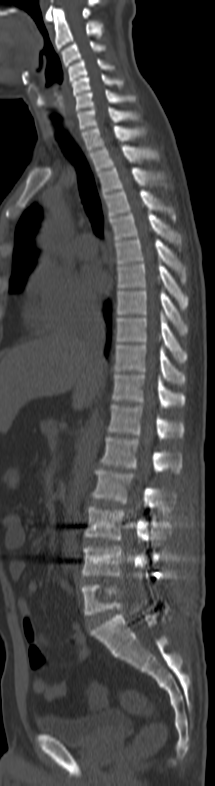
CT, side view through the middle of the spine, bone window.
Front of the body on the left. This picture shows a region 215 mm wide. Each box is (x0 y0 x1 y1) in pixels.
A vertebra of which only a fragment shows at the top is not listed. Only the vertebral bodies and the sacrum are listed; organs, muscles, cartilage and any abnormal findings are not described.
[{"structure": "C1", "location": "(45 6 52 20) (front arch)"}, {"structure": "C2", "location": "(53 9 72 50) (body and dens)"}, {"structure": "C3", "location": "(64 46 78 62)"}, {"structure": "C4", "location": "(69 63 85 77)"}, {"structure": "C5", "location": "(73 78 89 92)"}, {"structure": "C6", "location": "(76 93 92 107)"}, {"structure": "C7", "location": "(78 111 95 126)"}, {"structure": "T1", "location": "(84 130 101 147)"}, {"structure": "T2", "location": "(93 150 111 167)"}, {"structure": "T3", "location": "(101 171 119 191)"}, {"structure": "T4", "location": "(106 193 128 215)"}, {"structure": "T5", "location": "(111 216 136 237)"}, {"structure": "T6", "location": "(115 240 142 263)"}, {"structure": "T7", "location": "(118 265 145 287)"}, {"structure": "T8", "location": "(117 291 147 314)"}, {"structure": "T9", "location": "(117 318 147 341)"}, {"structure": "T10", "location": "(115 345 145 368)"}, {"structure": "T11", "location": "(114 375 143 399)"}, {"structure": "T12", "location": "(109 405 140 432)"}, {"structure": "L1", "location": "(105 438 136 467)"}, {"structure": "L2", "location": "(95 471 130 500)"}, {"structure": "L3", "location": "(87 509 122 539)"}, {"structure": "L4", "location": "(84 546 120 575)"}, {"structure": "L5", "location": "(84 582 119 612)"}, {"structure": "sacrum and coccyx", "location": "(90 615 190 758)"}]